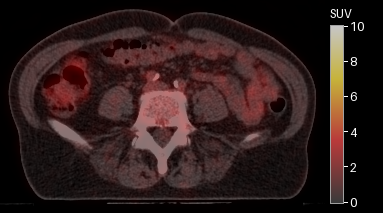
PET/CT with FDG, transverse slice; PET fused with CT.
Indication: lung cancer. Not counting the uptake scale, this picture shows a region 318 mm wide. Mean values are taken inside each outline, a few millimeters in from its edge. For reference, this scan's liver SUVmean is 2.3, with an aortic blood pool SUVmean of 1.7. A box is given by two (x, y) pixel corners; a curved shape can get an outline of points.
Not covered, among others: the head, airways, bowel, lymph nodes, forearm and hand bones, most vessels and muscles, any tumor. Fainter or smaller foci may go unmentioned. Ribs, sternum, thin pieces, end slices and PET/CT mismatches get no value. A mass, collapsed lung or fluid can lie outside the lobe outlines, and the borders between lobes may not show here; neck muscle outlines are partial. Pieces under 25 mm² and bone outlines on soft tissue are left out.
Level of the iliac crests.
| Structure | Location | Uptake |
|---|---|---|
| left common iliac artery | (174, 78)-(186, 90) | - |
| right common iliac artery | (147, 71)-(158, 82) | - |
| left common iliac vein | (153, 82)-(167, 90) | - |
| right common iliac vein | (142, 83)-(152, 91) | - |
| left paraspinal muscles | (170, 148)-(229, 187) | mean SUV 0.5 |
| right paraspinal muscles | (93, 142)-(155, 185) | mean SUV 0.6 |
| left psoas muscle | (194, 89)-(224, 121) | mean SUV 0.8 |
| right psoas muscle | (99, 88)-(132, 117) | mean SUV 0.8 |
| left iliac bone | (241, 132)-(261, 144) | - |
| right iliac bone | outline (50, 118) (72, 129) (86, 140) (90, 148) (76, 144) (54, 130) (48, 124) | - |
| vertebra | (133, 92)-(195, 173) | mean SUV 1.7 |